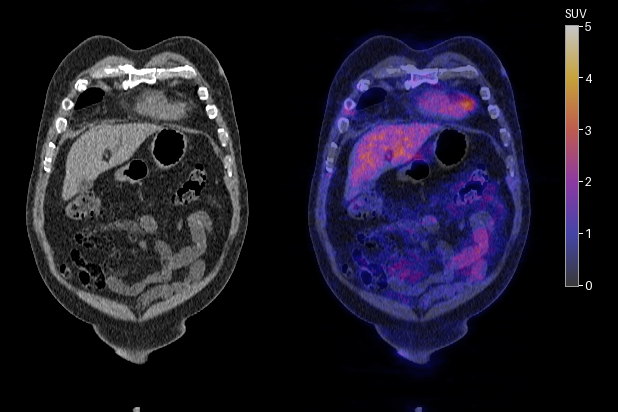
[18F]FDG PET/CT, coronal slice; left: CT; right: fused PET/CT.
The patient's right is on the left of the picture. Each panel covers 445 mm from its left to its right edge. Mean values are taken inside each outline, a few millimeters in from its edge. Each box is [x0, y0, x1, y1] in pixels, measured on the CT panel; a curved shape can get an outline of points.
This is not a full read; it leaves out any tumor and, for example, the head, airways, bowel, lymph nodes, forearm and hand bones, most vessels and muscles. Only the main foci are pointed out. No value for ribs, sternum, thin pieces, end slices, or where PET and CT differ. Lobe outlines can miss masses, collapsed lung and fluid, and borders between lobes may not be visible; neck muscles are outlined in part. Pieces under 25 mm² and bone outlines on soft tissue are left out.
The plane lies in the front part of the trunk.
| Structure | Location | Uptake |
|---|---|---|
| gallbladder | [77, 180, 92, 192] | mean SUV 1.2 |
| liver | [62, 124, 162, 199] | mean SUV 2.0 |
| middle lobe of the right lung | [75, 90, 101, 108] | - |
| stomach with its contents | [151, 127, 186, 169] and [115, 159, 148, 183] | mean SUV 0.1 |
| right ventricle | [138, 94, 182, 119] | mean SUV 1.8 |
| sternum | [127, 66, 154, 87] | - |
| right ribs | [75, 81, 86, 91] and [62, 99, 72, 108] and [56, 118, 60, 126] and [62, 118, 65, 123] | - |
| left ribs | [180, 66, 195, 78] and [198, 88, 207, 98] and [205, 105, 217, 119] | - |